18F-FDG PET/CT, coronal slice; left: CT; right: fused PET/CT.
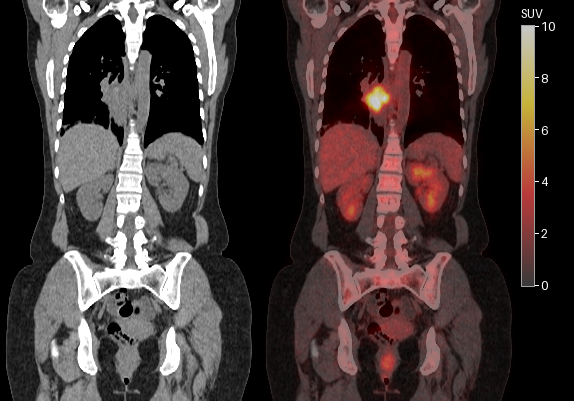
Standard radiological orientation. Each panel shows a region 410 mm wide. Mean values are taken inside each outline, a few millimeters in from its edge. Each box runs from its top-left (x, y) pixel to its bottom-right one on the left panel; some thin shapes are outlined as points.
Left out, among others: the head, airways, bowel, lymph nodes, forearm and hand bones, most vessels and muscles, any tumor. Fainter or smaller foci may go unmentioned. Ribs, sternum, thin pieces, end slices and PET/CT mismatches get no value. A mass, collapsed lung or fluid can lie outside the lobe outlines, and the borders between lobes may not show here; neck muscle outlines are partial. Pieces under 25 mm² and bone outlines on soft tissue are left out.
The plane lies in the middle of the trunk.
Right adrenal gland at (110, 163) to (114, 170). Left kidney (146, 163) to (188, 211): SUVmean about 3.4. Right kidney, (76, 174) to (112, 220), SUVmean about 2.8. The liver is at (59, 124) to (117, 192), SUVmean about 2.3. Left lower lobe, (144, 56) to (203, 147), SUVmean about 0.5. Right lower lobe (63, 90) to (107, 128) and (112, 124) to (122, 145) and (116, 64) to (122, 81) and (61, 129) to (64, 134): SUVmean about 0.8. The right middle lobe is at (63, 81) to (99, 110), SUVmean about 0.4. The left upper lobe is at (141, 15) to (192, 57), SUVmean about 0.4. The right upper lobe is at (66, 17) to (123, 87), SUVmean about 0.4. Spleen, (154, 133) to (201, 181), SUVmean about 1.9. The stomach is at (147, 144) to (168, 158), SUVmean about 1.5. The aorta is at (137, 51) to (151, 130), SUVmean about 1.6. Left gluteus maximus, (192, 307) to (219, 396), SUVmean about 0.4. The right gluteus maximus is at (35, 304) to (54, 359), SUVmean about 0.5. The left gluteus medius is at (181, 260) to (207, 319), SUVmean about 0.5. Right gluteus medius (39, 257) to (75, 319): SUVmean about 0.5. The left psoas is at (142, 184) to (159, 222), SUVmean about 0.6. The right psoas is at (98, 184) to (115, 235), SUVmean about 0.6. Left ilium, (162, 251) to (190, 308), SUVmean about 1.7. The left hip bone is at (160, 328) to (179, 374), SUVmean about 1.2. The right ilium is at (65, 251) to (97, 310), SUVmean about 1.6. Right hip bone (77, 320) to (97, 374): SUVmean about 1.3. Sacrum (93, 264) to (165, 297): SUVmean about 1.8. Left clavicle: (174, 0) to (184, 8). Right clavicle at (80, 2) to (89, 10). The right femur is at (52, 345) to (57, 357). The left humerus is at (197, 0) to (219, 14), SUVmean about 0.5. Right humerus, (43, 0) to (67, 18), SUVmean about 0.5. Left scapula, outline (185, 4) (190, 4) (191, 6) (196, 4) (204, 13) (211, 15) (215, 81) (214, 89) (210, 95) (208, 93) (208, 49) (204, 30) (193, 14) (185, 16) (182, 10), SUVmean about 1.1. Right scapula, (46, 60) to (53, 96) and (51, 17) to (65, 29) and (74, 6) to (79, 16), SUVmean about 1.1. Vertebrae (parts of 14 levels), (123, 0) to (137, 3) and (110, 2) to (128, 12) and (135, 2) to (153, 12) and (121, 13) to (143, 27) and (126, 30) to (141, 42) and (127, 41) to (140, 55) and (127, 54) to (136, 63) and (128, 124) to (137, 136) and (124, 139) to (141, 153) and (120, 156) to (141, 171) and (116, 172) to (140, 190) and (117, 195) to (139, 211) and (117, 215) to (123, 226) and (135, 215) to (144, 228) and (105, 230) to (125, 254) and (133, 230) to (146, 252) and (104, 247) to (125, 263) and (135, 249) to (151, 263), SUVmean about 2.7. The right ribs are at (99, 7) to (109, 14) and (116, 15) to (120, 18) and (77, 28) to (86, 35) and (68, 43) to (74, 50) and (63, 54) to (68, 63) and (63, 69) to (65, 76) and (61, 82) to (64, 93) and (59, 101) to (62, 111) and (57, 120) to (60, 130) and (55, 141) to (57, 151) and (55, 167) to (57, 177) and (60, 193) to (62, 201). Left ribs: (145, 11) to (151, 18) and (175, 21) to (184, 29) and (188, 34) to (194, 42) and (193, 45) to (198, 53) and (195, 58) to (200, 66) and (197, 73) to (200, 81) and (199, 90) to (201, 100) and (199, 109) to (203, 119) and (202, 129) to (205, 140) and (204, 156) to (205, 168) and (199, 186) to (201, 194).
On PET there is increased uptake at (153, 167) to (170, 177) and (168, 191) to (174, 207), in or next to the left kidney (brightest of these: peak SUV 5.4 in this picture). Increased uptake in or close to the right kidney lies at (88, 204) to (93, 214); peak SUV 4.9 in this picture.
Further areas of uptake in the abdomen or pelvis: (124, 362) to (128, 366); peak SUV 4.3 in this picture.